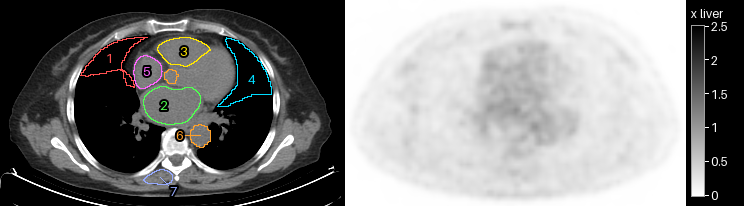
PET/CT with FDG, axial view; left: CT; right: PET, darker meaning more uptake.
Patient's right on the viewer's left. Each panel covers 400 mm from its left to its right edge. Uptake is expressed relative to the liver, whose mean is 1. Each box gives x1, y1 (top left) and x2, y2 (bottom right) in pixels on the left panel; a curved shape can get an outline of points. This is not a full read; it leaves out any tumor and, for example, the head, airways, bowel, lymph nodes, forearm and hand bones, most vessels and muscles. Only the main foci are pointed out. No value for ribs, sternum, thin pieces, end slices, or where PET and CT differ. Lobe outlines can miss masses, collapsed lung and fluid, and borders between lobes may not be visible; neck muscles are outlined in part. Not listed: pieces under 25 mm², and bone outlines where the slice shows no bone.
Chest.
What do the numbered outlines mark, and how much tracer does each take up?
1: right middle lobe, mean uptake 0.2 times the liver's
2: left atrium, mean uptake 0.8 times the liver's
3: right ventricle, mean uptake 0.6 times the liver's
4: left upper lobe, mean uptake 0.2 times the liver's
5: right atrium, mean uptake 0.7 times the liver's
6: aorta, mean uptake 0.7 times the liver's
7: right deep back muscles, mean uptake 0.4 times the liver's
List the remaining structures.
Left lower lobe: x1=198 y1=95 x2=272 y2=169; mean uptake 0.3 times the liver's
Right lower lobe: x1=75 y1=70 x2=158 y2=173 and x1=120 y1=126 x2=131 y2=133; mean uptake 0.3 times the liver's
Myocardium: x1=186 y1=50 x2=233 y2=99
Left ventricle: x1=181 y1=61 x2=223 y2=93
Left deep back muscles: x1=181 y1=168 x2=210 y2=183; mean uptake 0.4 times the liver's
Left scapula: x1=259 y1=135 x2=293 y2=168
Right scapula: x1=52 y1=138 x2=88 y2=170
Sternum: x1=152 y1=21 x2=184 y2=32
Vertebrae (parts of two levels): x1=163 y1=130 x2=187 y2=155 and x1=162 y1=158 x2=170 y2=164 and x1=183 y1=158 x2=189 y2=163 and x1=162 y1=163 x2=190 y2=174
Right ribs: x1=104 y1=34 x2=118 y2=43 and x1=70 y1=65 x2=81 y2=89 and x1=67 y1=101 x2=73 y2=122 and x1=76 y1=138 x2=98 y2=168 and x1=133 y1=151 x2=163 y2=176
Left ribs: x1=221 y1=30 x2=235 y2=37 and x1=260 y1=56 x2=273 y2=77 and x1=273 y1=94 x2=278 y2=114 and x1=256 y1=131 x2=274 y2=160 and x1=189 y1=150 x2=222 y2=173